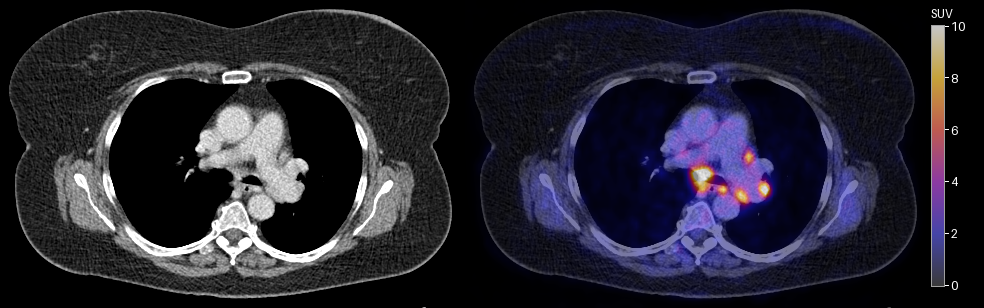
PET/CT with FDG, axial slice; left: CT; right: fused PET/CT.
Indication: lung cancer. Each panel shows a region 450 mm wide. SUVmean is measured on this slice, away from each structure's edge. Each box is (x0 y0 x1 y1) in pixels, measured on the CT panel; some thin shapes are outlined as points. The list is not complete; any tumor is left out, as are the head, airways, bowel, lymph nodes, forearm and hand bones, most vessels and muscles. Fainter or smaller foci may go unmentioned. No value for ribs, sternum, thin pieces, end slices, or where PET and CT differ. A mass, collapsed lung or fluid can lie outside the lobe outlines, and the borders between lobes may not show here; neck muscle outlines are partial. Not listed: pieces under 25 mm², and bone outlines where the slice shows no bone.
Chest.
Left lower lobe, (262 199 346 252), SUVmean 0.6. The right lower lobe is at (125 184 230 246), SUVmean 0.7. Left upper lobe (268 81 361 214): SUVmean 0.5. The right upper lobe is at (109 79 236 208), SUVmean 0.5. The aorta is at (217 105 250 140) and (248 193 275 220), SUVmean 2.1. Pulmonary artery, outline 266,113 275,113 281,121 275,158 295,182 295,192 290,197 277,197 270,191 253,157 219,166 206,163 211,156 233,149 244,141, SUVmean 2.1 outside the focus. Left deep back muscles, (239 250 272 269), SUVmean 1.4. Right deep back muscles (193 250 227 269): SUVmean 1.6. The left scapula is at (354 181 392 233). The right scapula is at (75 174 114 228). Sternum: (222 71 250 83). Vertebrae (parts of two levels) (217 202 252 231) and (217 236 227 243) and (239 238 250 245) and (217 242 250 256) and (200 246 210 252): SUVmean 2.2. Right ribs at (134 78 164 95) and (105 116 119 146) and (103 175 115 203) and outline 214,223 217,234 207,244 193,251 170,255 146,251 126,229 151,244 176,249 206,237. Left ribs: (306 79 339 97) and (356 124 366 149) and (353 176 366 214) and outline 254,227 261,242 293,255 312,252 333,241 335,243 312,260 285,260 254,242 251,235.
A focus of increased uptake lies in the chest, near the midline, next to the pulmonary artery and the right lower lobe, at (224 163 249 193); peak above SUV 10, the top of the scale. Focal uptake in the chest, left of the midline, next to the left upper lobe and the pulmonary artery, at (293 180 306 197): peak above SUV 10, the top of the scale. Focal uptake at the edge of the pulmonary artery, at (269 187 284 204): peak SUV 9.4 in this picture. There is a focus of increased uptake in the chest, left of the midline, next to the pulmonary artery (peak SUV 8.9 in this picture), at (279 149 289 164). Focal uptake in the chest, left of the midline, next to the aorta and the pulmonary artery, at (251 183 263 195): peak SUV 8.8 in this picture.